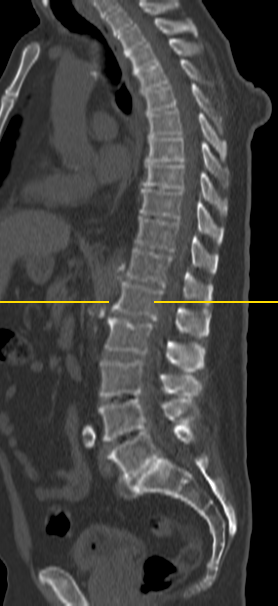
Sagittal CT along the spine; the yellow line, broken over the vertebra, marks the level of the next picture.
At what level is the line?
The line runs through the body of L1.
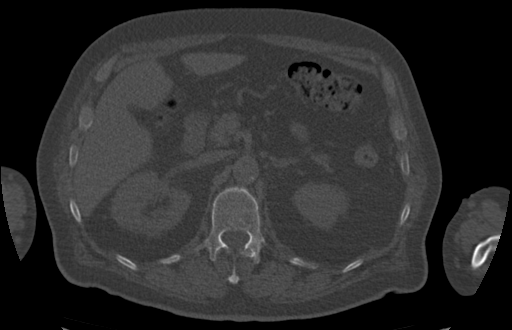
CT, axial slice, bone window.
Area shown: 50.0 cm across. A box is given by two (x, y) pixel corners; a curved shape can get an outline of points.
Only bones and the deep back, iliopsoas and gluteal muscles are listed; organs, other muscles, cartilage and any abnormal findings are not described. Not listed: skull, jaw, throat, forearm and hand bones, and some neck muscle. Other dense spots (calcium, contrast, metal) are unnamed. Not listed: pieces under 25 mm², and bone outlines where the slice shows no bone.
Part of T12 at (229, 269)-(237, 282) and (243, 252)-(251, 256). L1 vertebra at (195, 187)-(265, 262). Left 9th rib at (401, 153)-(408, 173). Left 10th rib: (401, 203)-(409, 222). The left 11th rib is at (343, 259)-(361, 271). Left 12th rib at (292, 258)-(316, 267). Right 8th rib: (80, 120)-(91, 127). Right 9th rib: (70, 144)-(78, 164). Right 10th rib: (71, 199)-(79, 220). Right 11th rib at (117, 254)-(135, 268). The right 12th rib is at (160, 255)-(179, 262). Left humerus: (471, 234)-(499, 269). Left deep back muscles: (243, 258)-(322, 299). Right deep back muscles at (149, 257)-(227, 297).